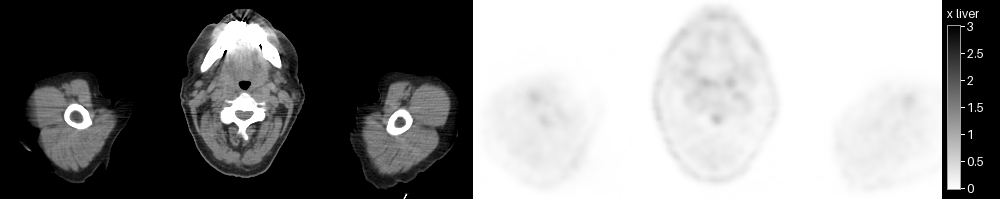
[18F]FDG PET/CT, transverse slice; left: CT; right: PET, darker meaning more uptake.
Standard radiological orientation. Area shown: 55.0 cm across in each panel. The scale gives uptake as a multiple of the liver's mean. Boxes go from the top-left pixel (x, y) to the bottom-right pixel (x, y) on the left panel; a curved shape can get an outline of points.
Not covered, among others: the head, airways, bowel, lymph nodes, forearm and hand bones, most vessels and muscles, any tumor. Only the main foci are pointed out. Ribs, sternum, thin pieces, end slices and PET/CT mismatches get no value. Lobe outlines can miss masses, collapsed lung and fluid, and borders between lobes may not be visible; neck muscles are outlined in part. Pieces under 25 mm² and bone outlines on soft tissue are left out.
Level of the upper cervical spine.
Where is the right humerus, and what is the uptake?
At (64, 104) to (90, 128); about 0.3 x liver.
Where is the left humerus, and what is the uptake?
At (387, 110) to (412, 134); about 0.2 x liver.
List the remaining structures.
Cervical vertebra: (221, 94) to (265, 139); about 0.3 x liver